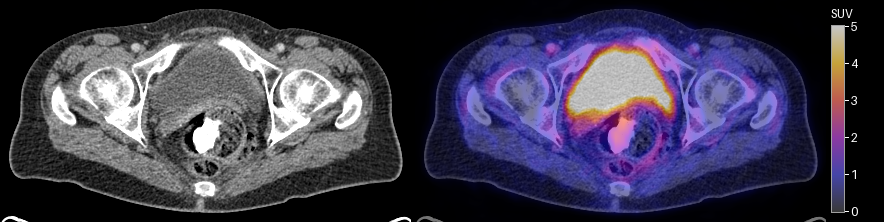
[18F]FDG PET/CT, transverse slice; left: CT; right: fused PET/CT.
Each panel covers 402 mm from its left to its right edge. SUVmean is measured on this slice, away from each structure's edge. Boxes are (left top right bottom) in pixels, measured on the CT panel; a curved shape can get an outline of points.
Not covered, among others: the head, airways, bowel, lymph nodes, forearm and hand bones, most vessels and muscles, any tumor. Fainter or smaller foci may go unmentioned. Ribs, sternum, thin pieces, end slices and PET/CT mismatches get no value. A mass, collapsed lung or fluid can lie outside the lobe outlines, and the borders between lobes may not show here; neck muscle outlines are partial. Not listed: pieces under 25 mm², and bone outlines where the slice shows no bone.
Pelvis.
The urinary bladder is at (153 45 256 111), peak above SUV 5, the top of the scale. Left femoral artery: (276 44 284 51). Right femoral artery at (131 44 140 51). The left femoral vein is at (270 48 276 55). Left gluteus maximus outline 344,130 360,130 361,133 360,144 349,154 288,172 247,191 236,194 228,191 231,176 244,165 274,153 286,152 318,136: SUVmean 0.8. Right gluteus maximus, outline 53,125 103,133 134,152 167,165 180,178 180,191 159,188 112,164 60,149 51,138, SUVmean 0.8. The left iliopsoas is at (288 48 317 67), SUVmean 1.1. Right iliopsoas, (104 47 129 63), SUVmean 0.9. The left hip bone is at outline 221,36 238,39 257,56 280,68 280,78 273,87 273,101 279,107 286,105 303,113 309,121 270,144 271,112 262,76 242,66 233,54 214,43, SUVmean 1.3. Right hip bone around the acetabulum outline 173,42 189,44 181,47 169,66 156,72 147,82 140,115 141,134 144,136 141,143 110,123 105,116 125,105 132,105 139,97 139,85 131,72 133,65: SUVmean 1.2. The coccyx or lowest sacrum is at (194 181 213 195). Left femur (280 69 361 127): SUVmean 0.7. Right femur (74 67 133 114) and (51 86 74 124): SUVmean 0.6.